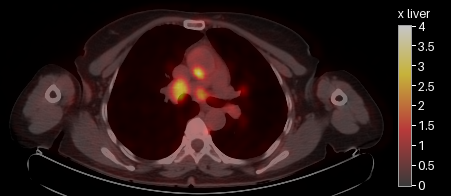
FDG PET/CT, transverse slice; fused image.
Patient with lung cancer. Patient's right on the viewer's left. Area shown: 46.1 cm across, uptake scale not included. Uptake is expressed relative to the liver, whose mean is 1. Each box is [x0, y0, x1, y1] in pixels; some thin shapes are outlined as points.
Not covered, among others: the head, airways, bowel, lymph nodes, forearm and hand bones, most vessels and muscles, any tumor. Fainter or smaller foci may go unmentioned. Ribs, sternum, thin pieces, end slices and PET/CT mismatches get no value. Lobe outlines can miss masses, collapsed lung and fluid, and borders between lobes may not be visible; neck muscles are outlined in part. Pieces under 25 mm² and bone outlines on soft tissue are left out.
The slice passes through the chest.
Left lower lobe, [210, 115, 285, 157], mean uptake 0.3 times the liver's. Right lower lobe, [111, 102, 198, 159], mean uptake 0.3 times the liver's. Left upper lobe [207, 29, 286, 120]: mean uptake 0.2 times the liver's. Right upper lobe, [108, 25, 200, 124], mean uptake 0.2 times the liver's. Aorta [187, 47, 213, 74] and [204, 108, 225, 130]: mean uptake 0.8 times the liver's away from the focus. Pulmonary artery, [176, 69, 229, 101] and [227, 104, 236, 114], mean uptake 0.7 times the liver's. The left deep back muscles are at [200, 157, 223, 171]. Right deep back muscles at [172, 156, 193, 170]. The left humerus is at [331, 89, 346, 105]. Right humerus at [45, 85, 60, 102]. Left scapula at [257, 150, 287, 172]. Right scapula: [102, 147, 133, 169]. The sternum is at [184, 20, 204, 29]. Vertebrae (parts of two levels) at [185, 118, 205, 133] and outline 194,127 207,132 207,144 219,161 207,153 199,153 204,142 198,137 189,143 194,152 187,153 175,161 187,144 187,131 193,130 and [191, 153, 202, 161]. The right ribs are at [109, 72, 116, 92] and [102, 104, 106, 120] and [108, 130, 115, 142] and [157, 138, 185, 163] and [121, 147, 136, 161]. The left ribs are at [273, 68, 282, 84] and [286, 96, 291, 109] and [284, 119, 291, 133] and outline 209,138 223,154 244,162 232,163 223,161 209,145 and [263, 141, 278, 158].
Focal uptake at the edge of the aorta, at [194, 68, 203, 77]: peak uptake 3.5 times the liver's mean. There is a focus of increased uptake in the chest, right of the midline, next to the pulmonary artery (peak uptake 2.9 times the liver's mean), at [171, 77, 186, 102]. There is a focus of increased uptake in the chest, near the midline, next to the pulmonary artery (peak uptake 2.4 times the liver's mean), at [196, 91, 210, 100].